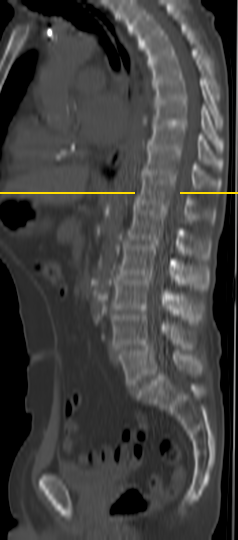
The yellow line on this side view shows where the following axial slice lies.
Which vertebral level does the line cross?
The line crosses the T12 vertebral body.
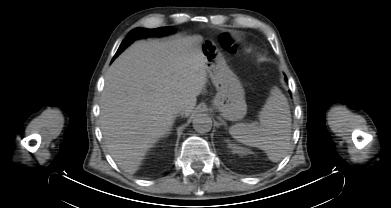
Transverse CT slice, soft-tissue window.
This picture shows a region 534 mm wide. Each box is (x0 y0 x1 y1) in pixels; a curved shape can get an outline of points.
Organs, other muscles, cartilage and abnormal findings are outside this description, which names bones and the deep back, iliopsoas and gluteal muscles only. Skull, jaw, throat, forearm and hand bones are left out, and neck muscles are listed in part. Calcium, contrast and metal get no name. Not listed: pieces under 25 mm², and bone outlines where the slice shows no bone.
Part of T11: (197 191 202 194). T12 at (178 137 214 182). Left rib 6: (269 37 278 53). Left rib 7: (289 78 294 91). Left rib 8: (295 106 300 117). The left rib 9 is at (294 130 298 142). Left rib 10: (278 157 288 169). The left rib 11 is at (241 179 258 183). Left rib 12: (215 157 219 165). The right rib 6 is at (111 41 119 56). The right rib 7 is at (98 77 103 90). The right rib 8 is at (93 105 98 115). The right rib 9 is at (96 128 100 140). Right rib 10 at (106 155 117 170). Right rib 11 at (135 180 152 185). Right rib 12: (176 162 179 167). The sternum is at (192 17 207 21). Left humerus: (352 130 371 148). Right humerus at (22 133 40 151). The left paraspinal muscles are at (204 175 241 192). Right paraspinal muscles: (157 178 194 193).